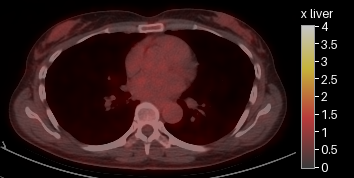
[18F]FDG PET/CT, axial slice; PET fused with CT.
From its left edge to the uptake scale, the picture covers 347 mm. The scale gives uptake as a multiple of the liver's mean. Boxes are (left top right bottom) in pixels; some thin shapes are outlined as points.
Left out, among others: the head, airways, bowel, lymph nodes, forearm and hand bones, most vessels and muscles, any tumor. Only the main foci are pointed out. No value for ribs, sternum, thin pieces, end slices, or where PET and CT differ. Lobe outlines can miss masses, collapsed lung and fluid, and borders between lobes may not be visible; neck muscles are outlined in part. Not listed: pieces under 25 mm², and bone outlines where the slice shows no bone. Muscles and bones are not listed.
Thoracic level.
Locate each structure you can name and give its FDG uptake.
| Structure | Location | Uptake |
|---|---|---|
| left lower lobe | (165 91 246 144) | mean uptake 0.4 times the liver's |
| right lower lobe | (45 86 138 144) | mean uptake 0.3 times the liver's |
| right middle lobe | (46 46 127 94) | mean uptake 0.2 times the liver's |
| left upper lobe | (172 31 254 100) | mean uptake 0.2 times the liver's |
| right upper lobe | (69 33 143 49) | - |
| left atrium | (131 73 181 100) | mean uptake 0.8 times the liver's |
| right atrium | (125 48 138 72) | - |
| right ventricle | (159 37 189 61) | mean uptake 0.7 times the liver's |
| aorta | (145 48 166 71) and (162 102 182 123) | mean uptake 0.7 times the liver's |